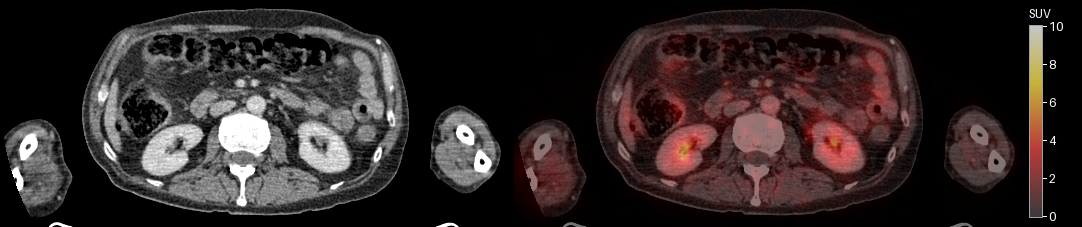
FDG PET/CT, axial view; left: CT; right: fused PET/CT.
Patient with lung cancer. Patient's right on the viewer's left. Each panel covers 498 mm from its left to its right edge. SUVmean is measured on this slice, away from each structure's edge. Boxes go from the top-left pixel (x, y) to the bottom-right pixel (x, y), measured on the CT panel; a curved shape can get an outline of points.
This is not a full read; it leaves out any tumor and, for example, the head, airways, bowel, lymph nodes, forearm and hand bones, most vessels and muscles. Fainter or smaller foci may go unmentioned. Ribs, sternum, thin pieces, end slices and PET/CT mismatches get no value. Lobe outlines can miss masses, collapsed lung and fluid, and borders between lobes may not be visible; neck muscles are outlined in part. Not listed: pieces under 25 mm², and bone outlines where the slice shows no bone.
Abdomen.
Structures:
- Left kidney: (298, 121) to (350, 172); SUVmean about 2.6
- Right kidney: (141, 124) to (202, 175); SUVmean about 2.6
- Liver: (104, 81) to (120, 149)
- Aorta: (246, 95) to (265, 112); SUVmean about 1.7
- Inferior vena cava: (211, 101) to (234, 115)
- Left deep back muscles: (248, 173) to (313, 205); SUVmean about 0.9
- Right deep back muscles: (174, 173) to (236, 201); SUVmean about 0.8
- Left psoas: (272, 130) to (285, 160); SUVmean about 0.8
- Right psoas: (206, 130) to (217, 158)
- Vertebra: (218, 115) to (270, 152) and outline (231, 165) (232, 167) (234, 165) (240, 167) (250, 165) (254, 170) (243, 182) (243, 197) (245, 198) (243, 205) (237, 203) (237, 199) (240, 197) (241, 184) (238, 176) (231, 172); SUVmean about 1.2
- Right ribs: (98, 92) to (105, 100) and (104, 141) to (114, 158) and (147, 179) to (160, 185)
- Left ribs: (388, 110) to (394, 124) and (374, 147) to (380, 160) and (332, 182) to (342, 188)
On PET there is increased uptake at (315, 137) to (325, 147), in or next to the left kidney (peak SUV 5.4 in this picture). On PET there is increased uptake at (163, 141) to (178, 161), in or next to the right kidney (peak SUV 5.8 in this picture).